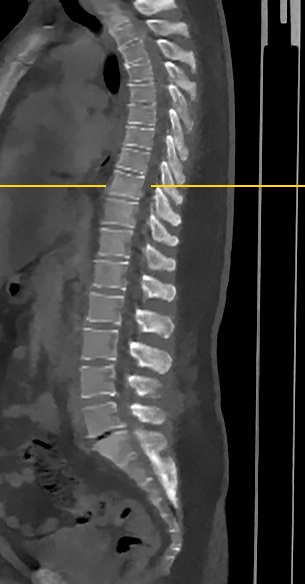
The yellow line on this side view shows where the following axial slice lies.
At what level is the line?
Level: T10.
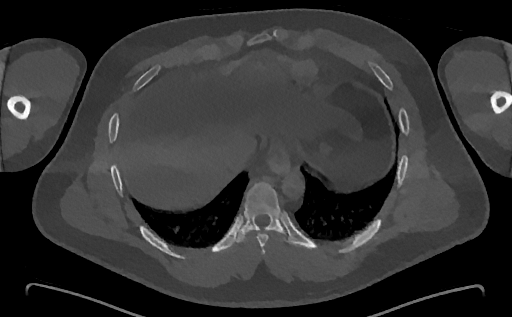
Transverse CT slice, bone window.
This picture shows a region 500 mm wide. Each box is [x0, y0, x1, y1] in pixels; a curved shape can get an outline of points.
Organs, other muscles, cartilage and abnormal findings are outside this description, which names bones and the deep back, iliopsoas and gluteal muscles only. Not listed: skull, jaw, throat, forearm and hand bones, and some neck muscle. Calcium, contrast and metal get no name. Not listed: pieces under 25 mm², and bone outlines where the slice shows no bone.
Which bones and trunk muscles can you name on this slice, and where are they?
Part of T9: [258, 234, 268, 247]. T10 vertebra: [235, 181, 287, 243]. The left 6th rib is at [369, 63, 393, 90]. Left 7th rib at [398, 109, 408, 135]. Left 8th rib: [397, 156, 407, 187]. The left 9th rib is at outline 377,220 380,220 379,227 367,241 348,252 338,252 351,245 358,234 364,233. Left 10th rib: outline 282,212 301,234 318,247 310,248 294,243 280,220. Right 6th rib: [134, 65, 159, 90]. Right 7th rib at [109, 114, 119, 142]. Right 8th rib at [111, 165, 122, 196]. Right 9th rib at outline 140,226 143,226 149,233 165,243 172,253 183,258 169,255 147,241 141,233. Right 10th rib: outline 240,215 244,220 233,243 216,252 209,251 231,230. The sternum is at [248, 33, 269, 44]. Left humerus at [491, 88, 511, 114]. Right humerus: [6, 95, 29, 118]. Left deep back muscles: [268, 236, 325, 275]. Right deep back muscles at [186, 237, 257, 282].